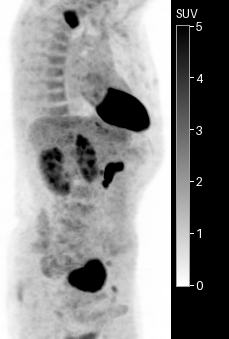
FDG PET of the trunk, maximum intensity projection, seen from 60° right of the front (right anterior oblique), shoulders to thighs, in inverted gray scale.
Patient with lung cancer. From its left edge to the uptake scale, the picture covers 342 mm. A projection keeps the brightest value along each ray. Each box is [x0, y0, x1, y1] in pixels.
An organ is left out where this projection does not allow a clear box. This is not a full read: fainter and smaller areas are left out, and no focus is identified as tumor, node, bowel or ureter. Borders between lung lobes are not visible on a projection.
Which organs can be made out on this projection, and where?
Visible uptake, head to foot:
Heart: [76, 73, 151, 134]; peak over SUV 5, where the scale ends
Left kidney: [71, 128, 102, 185]; peak over SUV 5, where the scale ends
Right kidney: [35, 145, 74, 201]; peak over SUV 5, where the scale ends
Urinary bladder: [64, 257, 108, 297]; peak over SUV 5, where the scale ends
Focal uptake in the right lung field, at [62, 8, 79, 29]: peak over SUV 5, where the scale ends.
Further areas of uptake project over the abdomen or pelvis at [101, 161, 124, 188]; peak over SUV 5, where the scale ends.